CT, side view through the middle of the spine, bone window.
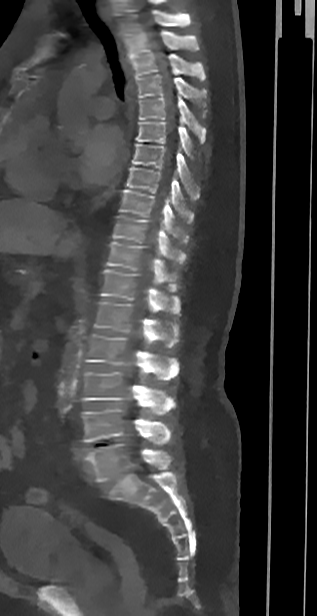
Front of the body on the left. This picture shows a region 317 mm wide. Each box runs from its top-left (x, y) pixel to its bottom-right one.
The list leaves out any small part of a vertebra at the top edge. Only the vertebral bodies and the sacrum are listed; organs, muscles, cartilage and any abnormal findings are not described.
Vertebral levels from the top down:
C7: (113, 0) to (135, 12) (only partly shown)
T1: (122, 12) to (139, 29)
T2: (129, 33) to (149, 53)
T3: (133, 53) to (156, 71)
T4: (138, 74) to (162, 94)
T5: (140, 97) to (165, 117)
T6: (139, 120) to (165, 139)
T7: (135, 144) to (164, 165)
T8: (129, 166) to (161, 189)
T9: (123, 190) to (153, 213)
T10: (113, 214) to (147, 239)
T11: (109, 242) to (139, 267)
T12: (103, 270) to (135, 297)
L1: (96, 300) to (131, 329)
L2: (88, 334) to (125, 363)
L3: (84, 372) to (120, 399)
L4: (84, 408) to (122, 439)
L5: (89, 444) to (129, 479)
Sacrum and coccyx: (106, 472) to (198, 601)